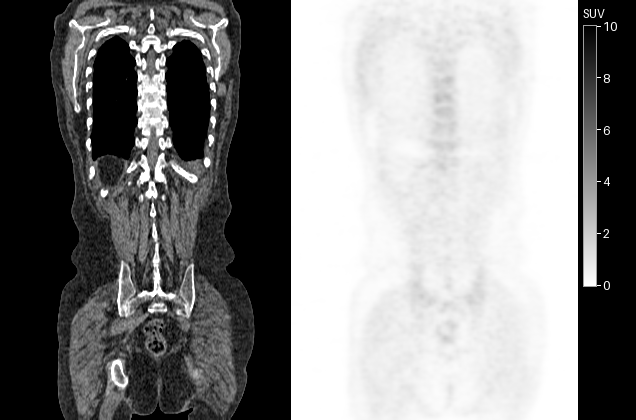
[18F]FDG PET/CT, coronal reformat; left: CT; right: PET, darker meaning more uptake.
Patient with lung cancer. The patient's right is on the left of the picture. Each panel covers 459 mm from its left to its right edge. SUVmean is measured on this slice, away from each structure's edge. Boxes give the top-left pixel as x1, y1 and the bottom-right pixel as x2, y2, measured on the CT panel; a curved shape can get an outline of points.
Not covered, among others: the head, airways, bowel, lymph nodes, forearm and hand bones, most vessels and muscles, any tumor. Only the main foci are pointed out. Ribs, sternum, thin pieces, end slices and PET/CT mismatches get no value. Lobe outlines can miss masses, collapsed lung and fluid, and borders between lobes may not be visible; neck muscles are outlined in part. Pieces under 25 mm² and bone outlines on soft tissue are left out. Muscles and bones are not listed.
The plane lies in the back part of the trunk.
[{"structure": "left lower lobe", "location": "x1=166 y1=43 x2=209 y2=156", "uptake": "SUVmean 0.5"}, {"structure": "right lower lobe", "location": "x1=91 y1=58 x2=137 y2=156", "uptake": "SUVmean 0.5"}, {"structure": "left upper lobe", "location": "x1=182 y1=41 x2=191 y2=44"}, {"structure": "right upper lobe", "location": "x1=94 y1=37 x2=130 y2=72", "uptake": "SUVmean 0.5"}]